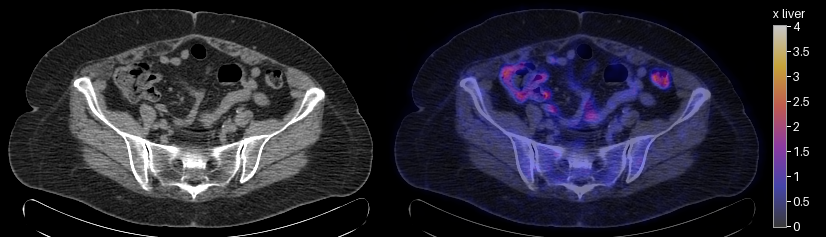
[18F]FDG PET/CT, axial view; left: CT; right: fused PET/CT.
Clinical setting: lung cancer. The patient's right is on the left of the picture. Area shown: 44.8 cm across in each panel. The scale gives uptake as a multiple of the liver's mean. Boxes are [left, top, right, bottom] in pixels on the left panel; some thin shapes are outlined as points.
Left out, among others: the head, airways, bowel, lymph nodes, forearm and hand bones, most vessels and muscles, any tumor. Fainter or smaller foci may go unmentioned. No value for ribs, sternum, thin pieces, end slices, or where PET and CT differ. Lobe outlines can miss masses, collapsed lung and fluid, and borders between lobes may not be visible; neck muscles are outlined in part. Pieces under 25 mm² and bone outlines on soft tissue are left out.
The slice passes through the pelvis.
Anatomy and uptake:
- Right iliac artery: [153, 123, 158, 129]
- Left iliac vein: [225, 123, 236, 132]
- Right iliac vein: [159, 120, 166, 129]
- Left deep back muscles: [204, 190, 221, 198]
- Right deep back muscles: [162, 187, 189, 199]
- Left gluteus maximus: outline 298,154 304,154 307,160 295,173 257,189 237,193 267,168; mean uptake 0.2 times the liver's
- Right gluteus maximus: outline 82,148 96,152 121,168 135,180 140,190 130,189 87,165 80,154; mean uptake 0.3 times the liver's
- Left gluteus medius: [261, 108, 321, 165]; mean uptake 0.3 times the liver's
- Right gluteus medius: outline 75,101 92,121 122,144 128,160 125,165 73,134 69,125 69,112 71,103; mean uptake 0.4 times the liver's
- Right gluteus minimus: [87, 108, 94, 117]
- Left iliopsoas: outline 298,99 300,105 295,115 276,128 248,134 246,126 238,125 234,121 235,114 240,110 250,111 256,122 279,118; mean uptake 0.3 times the liver's
- Right iliopsoas: [99, 98, 156, 135]; mean uptake 0.4 times the liver's
- Left ilium: outline 313,87 321,90 323,96 305,116 264,143 255,171 247,180 241,182 241,142 283,127 297,114 307,91; mean uptake 0.7 times the liver's
- Right ilium: outline 82,77 89,79 104,115 125,132 146,142 149,160 146,172 148,189 142,187 133,173 124,138 92,111 85,95 74,85 75,80; mean uptake 0.7 times the liver's
- Sacrum: [147, 143, 241, 198]; mean uptake 0.7 times the liver's